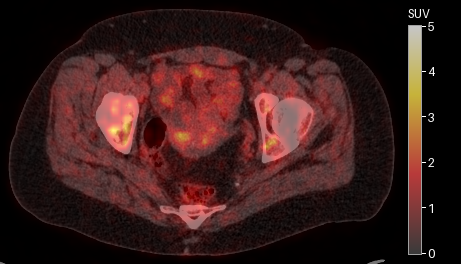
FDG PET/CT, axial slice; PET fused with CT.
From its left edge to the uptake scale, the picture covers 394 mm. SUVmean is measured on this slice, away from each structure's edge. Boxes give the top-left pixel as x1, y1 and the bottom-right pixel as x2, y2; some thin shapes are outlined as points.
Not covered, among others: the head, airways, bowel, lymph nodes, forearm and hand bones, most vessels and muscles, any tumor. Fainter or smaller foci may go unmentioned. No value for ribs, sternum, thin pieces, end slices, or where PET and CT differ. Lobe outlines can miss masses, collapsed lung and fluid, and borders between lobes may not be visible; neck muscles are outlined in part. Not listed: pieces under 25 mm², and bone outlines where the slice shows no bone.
The slice passes through the pelvis.
Outlined structures:
Left external iliac or femoral artery: x1=263 y1=73 x2=269 y2=81
Right external iliac or femoral artery: x1=133 y1=73 x2=142 y2=81
Left external iliac or femoral vein: x1=252 y1=79 x2=263 y2=92
Right external iliac or femoral vein: x1=140 y1=82 x2=149 y2=96
Left gluteus maximus: outline 344,148 349,148 352,156 352,172 345,181 295,193 245,218 227,218 227,211 250,191 283,174 336,159; mean SUV 0.5
Right gluteus maximus: outline 50,140 54,140 69,159 111,174 137,188 148,197 159,216 144,218 120,204 96,198 64,181 50,162; mean SUV 0.6
Left gluteus medius: x1=317 y1=125 x2=342 y2=158; mean SUV 0.7
Right gluteus medius: x1=53 y1=70 x2=91 y2=158 and x1=103 y1=157 x2=109 y2=164; mean SUV 0.8
Left gluteus minimus: x1=306 y1=114 x2=326 y2=147
Right gluteus minimus: outline 86,88 89,90 92,116 106,144 96,141 84,125 79,100; mean SUV 0.7
Left iliopsoas muscle: x1=269 y1=73 x2=299 y2=95; mean SUV 0.8
Right iliopsoas muscle: x1=109 y1=65 x2=137 y2=93; mean SUV 1.0
Left iliac bone and acetabulum: x1=255 y1=93 x2=299 y2=162; mean SUV 1.6
Right iliac bone and acetabulum: x1=96 y1=93 x2=139 y2=153; mean SUV 1.9
Sacrum: x1=160 y1=205 x2=225 y2=227; mean SUV 1.3
Left femur: x1=272 y1=97 x2=313 y2=140; mean SUV 0.8